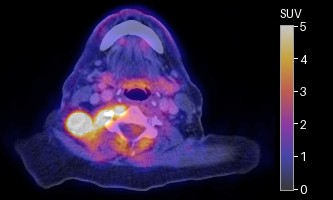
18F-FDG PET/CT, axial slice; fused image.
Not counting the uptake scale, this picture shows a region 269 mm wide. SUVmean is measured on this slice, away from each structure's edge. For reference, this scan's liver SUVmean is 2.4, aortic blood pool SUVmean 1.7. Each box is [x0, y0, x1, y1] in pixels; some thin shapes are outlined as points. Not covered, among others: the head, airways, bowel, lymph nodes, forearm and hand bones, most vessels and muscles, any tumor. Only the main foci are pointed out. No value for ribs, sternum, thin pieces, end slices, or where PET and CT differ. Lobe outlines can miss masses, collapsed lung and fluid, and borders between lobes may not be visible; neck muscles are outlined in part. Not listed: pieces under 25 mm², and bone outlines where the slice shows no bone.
Level of the middle cervical spine.
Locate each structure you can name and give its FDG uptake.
Anatomy and uptake:
Cervical vertebra: outline 132,106 142,112 146,123 155,130 155,136 138,139 147,129 143,123 119,120 115,123 122,136 114,129 107,128 109,121 117,120 and [104, 110, 112, 116] and [152, 117, 162, 125]
An area of increased uptake lies at the level of the middle of the neck, right of the midline, next to the spine, covering [65, 105, 127, 140]; peak above SUV 5, the top of the scale. There is a focus of increased uptake at the level of the middle of the neck, near the midline, behind the spine (peak SUV 3.8 in this picture), at [116, 136, 126, 149]. A focus of increased uptake lies at the level of the middle of the neck, left of the midline, next to the spine, at [140, 137, 150, 147]; peak SUV 3.8 in this picture.